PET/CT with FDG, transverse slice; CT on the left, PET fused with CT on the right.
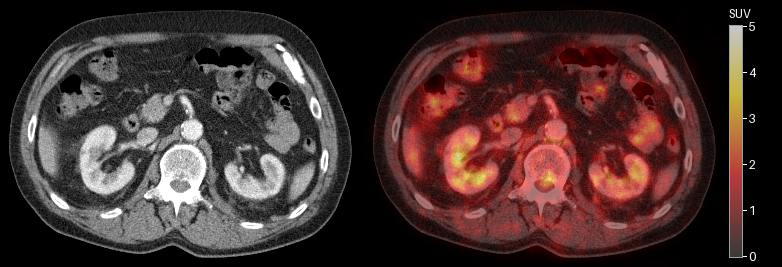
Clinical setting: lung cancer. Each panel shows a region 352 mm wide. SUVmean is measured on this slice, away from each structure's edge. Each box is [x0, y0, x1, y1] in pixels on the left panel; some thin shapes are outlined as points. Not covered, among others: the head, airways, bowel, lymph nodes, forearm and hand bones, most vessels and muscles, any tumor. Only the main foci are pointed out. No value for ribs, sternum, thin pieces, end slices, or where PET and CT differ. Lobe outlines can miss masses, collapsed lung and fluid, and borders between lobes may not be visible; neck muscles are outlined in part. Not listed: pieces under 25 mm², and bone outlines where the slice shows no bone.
Abdominal level.
On this slice:
- Left kidney: [224, 154, 283, 198]; SUVmean 2.1
- Right kidney: [79, 127, 134, 193]; SUVmean 2.5
- Liver: [38, 127, 58, 176]
- Pancreas: [141, 94, 166, 121]; SUVmean 1.9
- Spleen: [289, 165, 314, 199]
- Aorta: [182, 119, 201, 139]; SUVmean 1.6
- Inferior vena cava: [136, 128, 157, 144]; SUVmean 1.2
- Left deep back muscles: [181, 208, 251, 244]; SUVmean 1.0
- Right deep back muscles: [93, 204, 171, 238]; SUVmean 0.9
- Left psoas: [210, 171, 214, 184]
- Right psoas: [147, 163, 154, 179]
- Vertebra: [144, 145, 211, 212]; SUVmean 1.6
- Right ribs: [29, 116, 35, 141] and [52, 194, 68, 209] and [102, 208, 121, 218]
- Left ribs: [310, 99, 320, 118] and [321, 151, 328, 172] and [289, 205, 305, 218] and [239, 222, 261, 227]